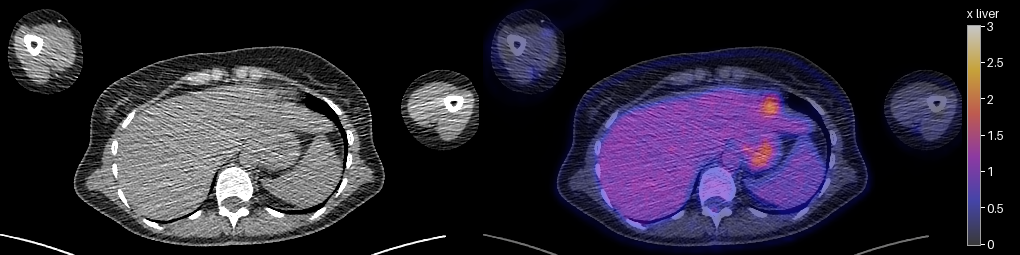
18F-FDG PET/CT, transverse slice; CT on the left, PET fused with CT on the right.
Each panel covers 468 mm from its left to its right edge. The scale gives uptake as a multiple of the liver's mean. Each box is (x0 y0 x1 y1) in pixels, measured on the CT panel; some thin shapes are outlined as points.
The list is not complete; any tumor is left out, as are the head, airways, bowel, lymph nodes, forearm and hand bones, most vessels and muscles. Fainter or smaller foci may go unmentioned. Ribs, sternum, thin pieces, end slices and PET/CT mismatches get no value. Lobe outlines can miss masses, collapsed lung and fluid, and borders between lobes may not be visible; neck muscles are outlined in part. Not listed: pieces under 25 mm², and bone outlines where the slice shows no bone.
Level of the lung bases and upper abdomen.
Anatomy and uptake:
Liver: (119 85 313 218); mean uptake on this slice 1.0 times the whole liver's mean
Left lower lobe: (326 113 347 167) and (279 200 325 213)
Right lower lobe: (209 176 215 190)
Left upper lobe: (306 94 333 115)
Spleen: (262 137 339 206); mean uptake 0.8 times the liver's
Stomach: (252 133 298 169); mean uptake 1.4 times the liver's
Aorta: (239 150 259 169); mean uptake 0.9 times the liver's
Left deep back muscles: (239 214 289 234); mean uptake 0.2 times the liver's
Right deep back muscles: (182 217 229 233); mean uptake 0.3 times the liver's
Left humerus: (444 95 463 111); mean uptake 0.2 times the liver's
Right humerus: (24 34 42 55); mean uptake 0.3 times the liver's
Vertebra: (216 168 252 201) and (219 208 247 227); mean uptake 0.8 times the liver's
Right ribs: (124 112 133 125) and (111 140 117 153) and (113 163 117 176) and (118 189 127 205) and (188 211 200 219) and (144 219 161 228)
Left ribs: (324 98 340 113) and (347 131 352 144) and (347 154 351 167) and (336 178 346 194) and (313 208 324 218) and (268 209 283 216)